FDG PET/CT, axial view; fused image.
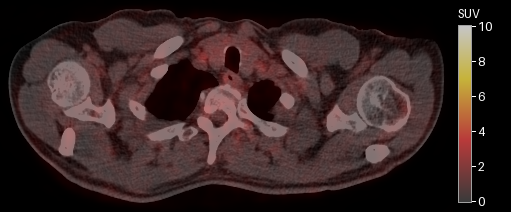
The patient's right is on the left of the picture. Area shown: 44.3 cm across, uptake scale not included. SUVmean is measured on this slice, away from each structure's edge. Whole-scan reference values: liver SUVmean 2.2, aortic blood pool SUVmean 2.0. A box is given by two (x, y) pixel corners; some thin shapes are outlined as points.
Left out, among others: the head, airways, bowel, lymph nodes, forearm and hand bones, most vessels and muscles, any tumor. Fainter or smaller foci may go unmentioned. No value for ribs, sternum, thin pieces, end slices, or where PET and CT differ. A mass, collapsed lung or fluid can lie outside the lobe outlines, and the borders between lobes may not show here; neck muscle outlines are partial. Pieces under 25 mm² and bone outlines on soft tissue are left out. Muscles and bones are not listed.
The slice passes through the thoracic inlet.
Left upper lobe: (249, 81)-(279, 119). Right upper lobe (149, 63)-(216, 119): SUVmean about 0.5, well below the liver. Left thyroid lobe (234, 37)-(257, 75): SUVmean about 1.2, below the liver. The right thyroid lobe is at (207, 36)-(233, 68), SUVmean about 1.5, below the liver.